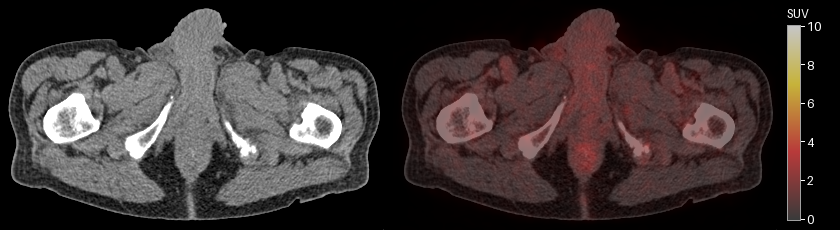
[18F]FDG PET/CT, transverse slice; CT on the left, PET fused with CT on the right.
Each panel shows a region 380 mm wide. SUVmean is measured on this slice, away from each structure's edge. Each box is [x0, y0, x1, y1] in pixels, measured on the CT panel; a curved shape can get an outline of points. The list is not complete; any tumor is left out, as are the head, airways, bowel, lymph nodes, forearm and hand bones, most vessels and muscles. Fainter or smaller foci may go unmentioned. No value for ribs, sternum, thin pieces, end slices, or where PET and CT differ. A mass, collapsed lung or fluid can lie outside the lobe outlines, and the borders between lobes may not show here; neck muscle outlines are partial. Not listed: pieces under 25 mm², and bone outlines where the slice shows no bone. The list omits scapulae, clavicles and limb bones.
Pelvis.
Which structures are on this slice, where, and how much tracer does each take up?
Left gluteus maximus [220, 158, 341, 204]: mean SUV 0.5. Right gluteus maximus [39, 150, 159, 200]: mean SUV 0.6. Right iliopsoas muscle: [82, 85, 92, 97]. Left pelvic bone: outline 225,121 229,122 233,132 244,139 250,147 252,145 255,151 250,151 242,157 239,148 225,126. The right pelvic bone is at outline 168,102 172,103 155,140 141,157 133,157 125,146 127,138 153,124, mean SUV 1.1.